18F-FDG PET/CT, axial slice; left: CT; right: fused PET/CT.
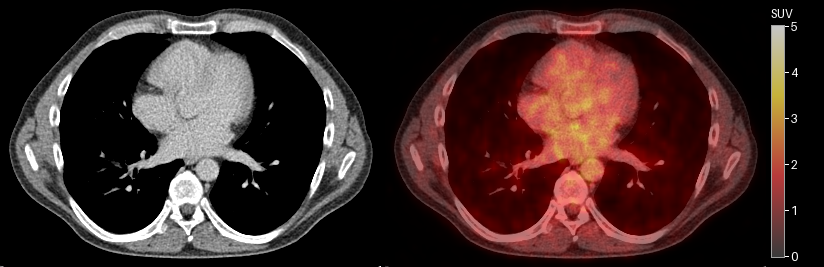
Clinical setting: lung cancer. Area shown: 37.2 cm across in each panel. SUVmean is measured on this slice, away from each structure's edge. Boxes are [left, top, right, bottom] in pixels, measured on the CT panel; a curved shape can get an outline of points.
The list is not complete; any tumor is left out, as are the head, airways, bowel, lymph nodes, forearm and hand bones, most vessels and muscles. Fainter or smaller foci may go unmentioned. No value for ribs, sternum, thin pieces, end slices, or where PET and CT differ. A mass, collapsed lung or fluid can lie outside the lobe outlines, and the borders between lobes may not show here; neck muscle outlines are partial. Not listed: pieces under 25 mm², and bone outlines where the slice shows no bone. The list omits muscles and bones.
The slice passes through the chest.
The left lower lobe is at [210, 124, 323, 235], SUVmean about 0.8. Right lower lobe [60, 131, 183, 232]: SUVmean about 0.9. The right middle lobe is at [60, 34, 167, 141], SUVmean about 0.5. Left upper lobe, [213, 33, 324, 149], SUVmean about 0.6. The myocardium is at [193, 50, 255, 121], SUVmean about 1.6. Left atrium, [164, 108, 230, 156], SUVmean about 2.4. The right atrium is at [133, 90, 179, 132], SUVmean about 2.1. Left ventricle, [194, 65, 239, 116], SUVmean about 2.2. The right ventricle is at [151, 40, 216, 99], SUVmean about 1.9. Aorta [196, 159, 218, 181] and [184, 104, 192, 113]: SUVmean about 2.4.